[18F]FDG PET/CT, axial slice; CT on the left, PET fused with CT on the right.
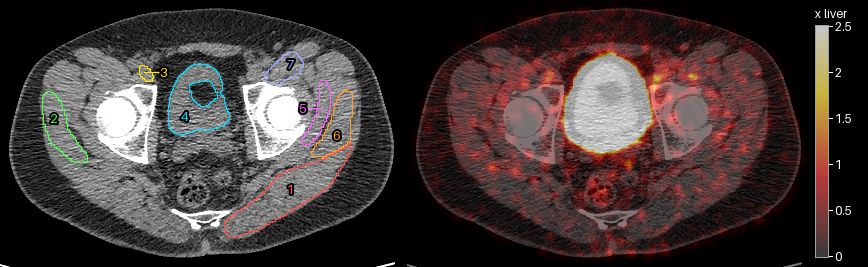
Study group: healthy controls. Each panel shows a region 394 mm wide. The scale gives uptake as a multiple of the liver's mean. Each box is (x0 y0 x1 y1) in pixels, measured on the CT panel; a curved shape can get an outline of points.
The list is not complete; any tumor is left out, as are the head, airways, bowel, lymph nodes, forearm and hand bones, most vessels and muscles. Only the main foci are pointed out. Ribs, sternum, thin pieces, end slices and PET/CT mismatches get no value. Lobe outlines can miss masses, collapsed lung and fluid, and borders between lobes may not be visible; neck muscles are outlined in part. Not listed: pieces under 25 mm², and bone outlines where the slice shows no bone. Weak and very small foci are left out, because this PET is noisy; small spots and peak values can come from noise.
Pelvic level.
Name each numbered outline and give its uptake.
1: left gluteus maximus, about 0.2 x liver
2: right gluteus medius, about 0.3 x liver
3: right external iliac or femoral vein
4: bladder, peak above the display maximum of 2.5 x liver
5: left gluteus minimus, about 0.5 x liver
6: left gluteus medius, about 0.3 x liver
7: left iliopsoas muscle, about 0.5 x liver
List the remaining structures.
Left external iliac or femoral artery: (262 55 272 67)
Right external iliac or femoral artery: (127 59 138 68)
Left external iliac or femoral vein: (247 63 261 81)
Right gluteus maximus: outline 53,146 77,165 115,175 135,185 176,220 181,231 179,238 165,239 153,235 80,193 57,167; about 0.1 x liver
Right gluteus minimus: outline 74,115 103,146 109,149 109,154 99,153 83,142 74,130; about 0.3 x liver
Right iliopsoas muscle: (96 57 132 85); about 0.4 x liver
Left iliac bone and acetabulum: (242 82 304 159); about 0.3 x liver
Right iliac bone and acetabulum: (102 85 156 164); about 0.3 x liver
Sacrum: (173 209 229 228); about 0.1 x liver
Left femur: (267 96 303 129); about 0.1 x liver
Right femur: (95 96 136 136); about 0.2 x liver
On PET there is increased uptake at (157 54 243 152), in or next to the bladder (peak above the display maximum of 2.5 x liver). The bladder's uptake reaches beyond its CT outline.